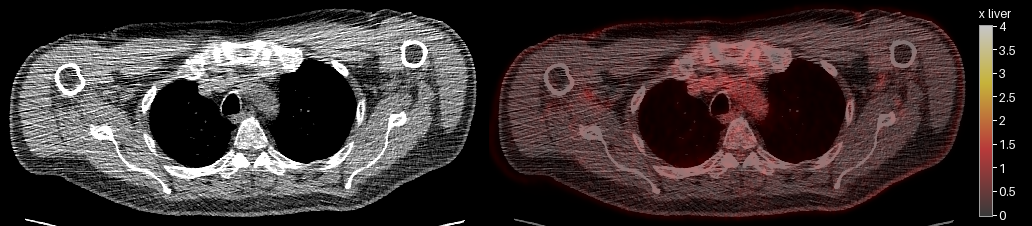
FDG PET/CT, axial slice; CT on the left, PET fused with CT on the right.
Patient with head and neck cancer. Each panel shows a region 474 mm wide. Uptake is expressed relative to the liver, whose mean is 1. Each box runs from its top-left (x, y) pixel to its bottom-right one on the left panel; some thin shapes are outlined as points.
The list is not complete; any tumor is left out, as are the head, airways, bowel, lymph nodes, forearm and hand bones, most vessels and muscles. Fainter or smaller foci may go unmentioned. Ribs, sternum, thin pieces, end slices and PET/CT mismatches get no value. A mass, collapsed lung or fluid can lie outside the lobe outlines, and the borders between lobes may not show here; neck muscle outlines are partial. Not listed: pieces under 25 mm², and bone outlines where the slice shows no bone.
The slice passes through the chest.
The left upper lobe is at (267, 63) to (353, 161), mean uptake 0.2 times the liver's. The right upper lobe is at (150, 84) to (233, 166), mean uptake 0.2 times the liver's. Left deep back muscles (257, 170) to (291, 192): mean uptake 0.3 times the liver's. Right deep back muscles (217, 171) to (248, 193): mean uptake 0.3 times the liver's. Left clavicle: (258, 49) to (271, 66). Right clavicle at (207, 41) to (223, 64). The left humerus is at (401, 40) to (427, 67), mean uptake 0.2 times the liver's. Right humerus, (54, 63) to (84, 95), mean uptake 0.2 times the liver's. Left scapula at outline (401, 112) (405, 115) (404, 122) (389, 131) (383, 152) (375, 162) (368, 166) (381, 152) (385, 144) (390, 115) and (345, 169) to (360, 188). Right scapula: outline (92, 125) (108, 126) (123, 158) (153, 174) (169, 192) (166, 193) (153, 176) (143, 170) (131, 169) (121, 159) (110, 140) (95, 138) (90, 129). The sternum is at (221, 41) to (264, 63). Vertebrae (parts of two levels) (235, 119) to (267, 149) and (221, 153) to (248, 176) and (255, 153) to (283, 173): mean uptake 0.6 times the liver's. The right ribs are at (180, 60) to (200, 79) and (143, 86) to (155, 111) and (144, 134) to (155, 153) and outline (231, 150) (234, 151) (232, 156) (219, 172) (182, 177) (172, 174) (165, 167) (203, 168) (215, 163). Left ribs: (287, 48) to (302, 70) and (333, 60) to (347, 75) and (356, 100) to (364, 123) and (322, 143) to (351, 168) and (269, 147) to (301, 168).